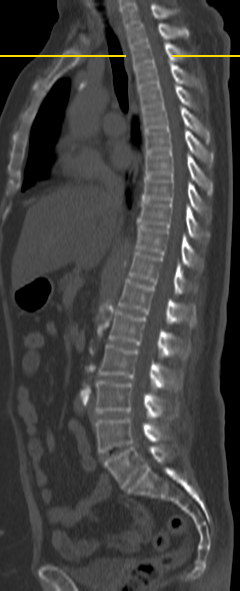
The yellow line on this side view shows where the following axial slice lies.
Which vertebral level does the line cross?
The line runs through the body of T3.
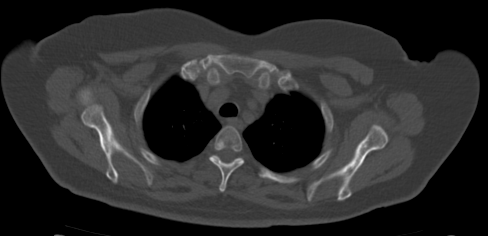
Transverse CT slice, bone window.
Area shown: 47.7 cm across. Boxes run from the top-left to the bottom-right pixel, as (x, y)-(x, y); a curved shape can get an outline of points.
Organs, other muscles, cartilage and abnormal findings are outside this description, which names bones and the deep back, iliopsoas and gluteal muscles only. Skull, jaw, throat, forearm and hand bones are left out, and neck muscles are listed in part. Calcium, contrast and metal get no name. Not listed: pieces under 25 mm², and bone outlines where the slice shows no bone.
The T3 vertebra is at (215, 126)-(242, 151) and outline (212, 155) (223, 163) (231, 163) (235, 158) (243, 160) (239, 167) (228, 175) (222, 191) (220, 184) (223, 175) (217, 164) (209, 159). Left rib 1 at (280, 74)-(297, 90). The left rib 2 is at (321, 104)-(333, 131). Left rib 3: (314, 151)-(330, 168). Left rib 4 at (260, 168)-(296, 182). Right rib 1 at (180, 68)-(193, 80). The right rib 2 is at (134, 92)-(150, 123). Right rib 3: (141, 149)-(159, 163). The sternum is at (208, 55)-(270, 76). Left clavicle at (257, 72)-(270, 87). Right clavicle at (206, 68)-(220, 83). Right humerus: (79, 88)-(96, 108). Left scapula: outline (372, 125) (383, 128) (387, 142) (365, 156) (350, 180) (350, 194) (338, 199) (339, 180) (334, 178) (322, 181) (310, 198) (311, 186) (343, 166). Right scapula at outline (97, 104) (102, 107) (120, 143) (147, 170) (149, 182) (140, 165) (121, 153) (112, 158) (117, 181) (107, 176) (108, 164) (98, 133) (85, 125) (81, 118) (84, 109). Left paraspinal muscles at (231, 169)-(259, 191). Right paraspinal muscles at (191, 164)-(220, 187).